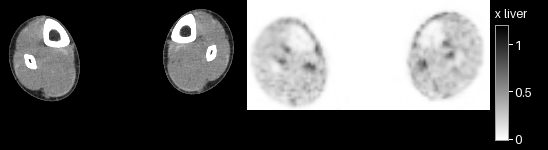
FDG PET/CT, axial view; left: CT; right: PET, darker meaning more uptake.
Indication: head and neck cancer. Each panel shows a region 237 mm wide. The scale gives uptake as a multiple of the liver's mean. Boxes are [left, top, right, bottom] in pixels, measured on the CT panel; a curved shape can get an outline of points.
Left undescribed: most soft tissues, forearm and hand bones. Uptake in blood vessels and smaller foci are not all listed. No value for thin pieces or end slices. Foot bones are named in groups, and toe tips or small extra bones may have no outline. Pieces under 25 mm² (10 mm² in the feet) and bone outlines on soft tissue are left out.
Lower legs.
Left fibula at [206, 45, 216, 61]. The right fibula is at [24, 54, 36, 69]. Left tibia [171, 14, 196, 44]: about 0.1 x liver. Right tibia [43, 19, 69, 48]: about 0.1 x liver.